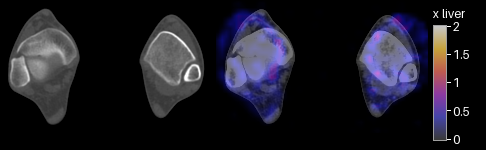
PET/CT with FDG, axial slice (bone window); left: CT; right: fused PET/CT.
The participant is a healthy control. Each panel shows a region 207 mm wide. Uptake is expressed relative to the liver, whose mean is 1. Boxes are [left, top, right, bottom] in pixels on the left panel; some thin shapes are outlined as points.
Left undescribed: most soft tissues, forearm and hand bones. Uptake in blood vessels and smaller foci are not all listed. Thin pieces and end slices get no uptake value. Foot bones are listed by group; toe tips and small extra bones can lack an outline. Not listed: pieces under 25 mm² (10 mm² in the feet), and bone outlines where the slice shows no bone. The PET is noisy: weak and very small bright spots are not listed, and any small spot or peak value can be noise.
Ankle or foot level.
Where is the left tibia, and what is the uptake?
At [144, 30, 195, 85]; mean uptake 0.2 times the liver's.
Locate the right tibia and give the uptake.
At [17, 28, 76, 65]; mean uptake 0.2 times the liver's.
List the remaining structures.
Right fibula: [10, 56, 31, 86]; mean uptake 0.2 times the liver's
Right tarsal bones: [26, 53, 62, 81]; mean uptake 0.2 times the liver's
Left fibula: [183, 62, 200, 82]; mean uptake 0.2 times the liver's